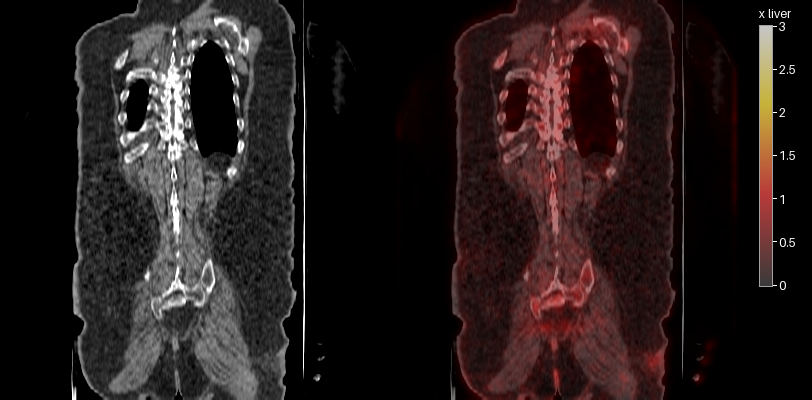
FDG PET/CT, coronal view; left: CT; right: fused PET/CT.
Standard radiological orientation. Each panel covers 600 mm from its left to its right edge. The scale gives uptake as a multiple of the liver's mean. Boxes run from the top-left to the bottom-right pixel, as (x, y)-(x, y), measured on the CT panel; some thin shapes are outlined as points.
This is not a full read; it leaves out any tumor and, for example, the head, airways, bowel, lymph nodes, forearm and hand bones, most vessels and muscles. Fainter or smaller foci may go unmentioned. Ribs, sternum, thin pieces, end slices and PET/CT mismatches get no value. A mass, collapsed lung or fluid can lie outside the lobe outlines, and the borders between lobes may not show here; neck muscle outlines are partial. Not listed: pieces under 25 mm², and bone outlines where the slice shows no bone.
The plane lies in the back part of the trunk.
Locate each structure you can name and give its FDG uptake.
[{"structure": "lower lobe of the left lung", "location": "(191, 44)-(236, 155)", "uptake": "about 0.2 x liver"}, {"structure": "lower lobe of the right lung", "location": "(127, 81)-(146, 127)"}, {"structure": "left paraspinal muscles", "location": "(178, 153)-(217, 283) and (176, 28)-(192, 61)", "uptake": "about 0.4 x liver"}, {"structure": "right paraspinal muscles", "location": "outline (152, 147) (157, 153) (162, 153) (167, 162) (170, 184) (165, 233) (167, 249) (173, 262) (173, 277) (169, 286) (159, 296) (156, 296) (154, 284) (156, 280) (155, 262) (157, 253) (160, 252) (162, 240) (161, 225) (148, 191) (140, 183) (135, 183) (134, 180) (130, 180) (128, 177) (129, 172) (137, 168) (141, 159) and (154, 37)-(170, 74)", "uptake": "about 0.4 x liver"}, {"structure": "left gluteus maximus", "location": "(193, 269)-(255, 396)", "uptake": "about 0.3 x liver"}, {"structure": "right gluteus maximus", "location": "(115, 284)-(159, 390)", "uptake": "about 0.4 x liver"}, {"structure": "left iliac bone", "location": "(201, 259)-(214, 293)", "uptake": "about 0.7 x liver"}, {"structure": "right iliac bone", "location": "(144, 272)-(149, 280)"}, {"structure": "sacrum and coccyx", "location": "outline (177, 269) (178, 280) (187, 287) (188, 291) (192, 291) (195, 284) (200, 284) (204, 294) (202, 305) (196, 305) (193, 299) (186, 299) (181, 305) (167, 305) (166, 308) (161, 308) (161, 318) (156, 318) (151, 300) (153, 297) (161, 297) (164, 291) (169, 290)", "uptake": "about 0.8 x liver"}, {"structure": "left scapula", "location": "outline (215, 19) (228, 19) (229, 22) (232, 22) (232, 24) (235, 25) (236, 30) (239, 31) (239, 36) (240, 37) (246, 37) (246, 40) (247, 41) (247, 52) (240, 52) (239, 49) (240, 46) (240, 37) (239, 34) (237, 33) (237, 31) (234, 30) (234, 28) (231, 27) (230, 24) (218, 24) (217, 27) (216, 27)"}, {"structure": "right scapula", "location": "(116, 53)-(126, 65)"}, {"structure": "vertebrae (parts of 13 levels)", "location": "(173, 28)-(174, 33) and (172, 41)-(175, 46) and (171, 53)-(174, 65) and (180, 56)-(187, 65) and (168, 66)-(178, 74) and (154, 75)-(184, 90) and (174, 87)-(183, 99) and (155, 91)-(170, 102) and (175, 100)-(183, 118) and (156, 103)-(170, 121) and (157, 119)-(183, 140) and (168, 141)-(186, 158) and (157, 144)-(164, 149) and (171, 166)-(176, 180) and (171, 184)-(176, 202) and (173, 203)-(178, 215) and (174, 219)-(178, 233)"}, {"structure": "right ribs", "location": "(126, 69)-(154, 80) and (149, 84)-(156, 96) and (120, 91)-(128, 102) and (147, 103)-(156, 108) and (118, 112)-(125, 124) and (141, 122)-(156, 130) and (120, 131)-(134, 146) and (125, 144)-(147, 161)"}, {"structure": "left ribs", "location": "(194, 41)-(205, 46) and (216, 41)-(228, 49) and (188, 56)-(193, 61) and (226, 56)-(234, 65) and (185, 69)-(189, 77) and (232, 75)-(238, 86) and (185, 84)-(189, 93) and (234, 94)-(239, 105) and (184, 103)-(188, 108) and (237, 119)-(243, 130) and (185, 122)-(189, 127) and (238, 141)-(243, 152) and (190, 141)-(197, 149) and (228, 166)-(236, 177)"}]